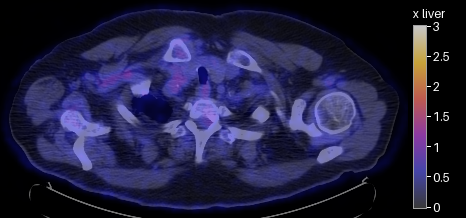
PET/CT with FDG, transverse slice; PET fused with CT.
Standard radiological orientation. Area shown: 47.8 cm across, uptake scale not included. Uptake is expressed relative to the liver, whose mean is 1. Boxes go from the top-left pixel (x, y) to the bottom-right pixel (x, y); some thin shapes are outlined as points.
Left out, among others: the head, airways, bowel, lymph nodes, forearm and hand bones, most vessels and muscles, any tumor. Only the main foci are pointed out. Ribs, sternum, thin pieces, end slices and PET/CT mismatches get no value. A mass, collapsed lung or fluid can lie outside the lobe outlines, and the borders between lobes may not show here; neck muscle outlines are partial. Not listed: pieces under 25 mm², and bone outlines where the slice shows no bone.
Level of the thoracic inlet.
Upper lobe of the right lung: (134, 95) to (169, 120). Left lobe of the thyroid (205, 57) to (225, 83): about 0.5 x liver. Right lobe of the thyroid: (182, 58) to (204, 78). Left paraspinal muscles (206, 137) to (231, 160): about 0.4 x liver. The right paraspinal muscles are at (168, 134) to (194, 157), about 0.4 x liver. Left clavicle (228, 51) to (262, 72) and (276, 108) to (283, 117) and (270, 92) to (277, 100): about 0.4 x liver. Right clavicle (162, 39) to (190, 61): about 0.7 x liver. Left humerus, (314, 92) to (355, 135), about 0.3 x liver. Left scapula, (289, 100) to (323, 136) and (318, 145) to (343, 161), about 0.4 x liver. The right scapula is at outline (68, 109) (79, 111) (88, 121) (101, 122) (109, 127) (107, 132) (90, 136) (84, 141) (83, 149) (91, 163) (88, 169) (83, 168) (73, 151) (77, 135) (64, 128) (60, 122) (62, 114), about 0.6 x liver. Vertebrae (parts of two levels), (186, 100) to (220, 162) and (172, 126) to (185, 137) and (220, 130) to (233, 143), about 0.7 x liver. The right ribs are at (132, 81) to (149, 95) and (119, 106) to (137, 124) and (163, 120) to (181, 131). Left ribs: (220, 107) to (228, 115) and (252, 108) to (268, 122) and (224, 123) to (261, 139).